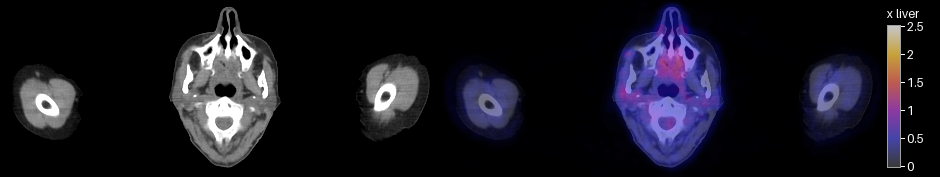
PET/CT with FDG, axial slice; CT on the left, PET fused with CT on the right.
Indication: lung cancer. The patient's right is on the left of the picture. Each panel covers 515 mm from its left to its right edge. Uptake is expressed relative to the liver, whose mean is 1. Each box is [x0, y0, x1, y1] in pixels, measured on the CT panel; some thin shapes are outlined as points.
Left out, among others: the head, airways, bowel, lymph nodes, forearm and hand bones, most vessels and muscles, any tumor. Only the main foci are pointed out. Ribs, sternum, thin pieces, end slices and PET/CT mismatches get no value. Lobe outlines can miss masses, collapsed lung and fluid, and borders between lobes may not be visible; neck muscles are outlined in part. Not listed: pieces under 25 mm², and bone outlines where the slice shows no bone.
Level of the upper cervical spine.
The left humerus is at [375, 83, 396, 109], mean uptake 0.3 times the liver's. Right humerus, [35, 93, 58, 115], mean uptake 0.1 times the liver's. Cervical vertebrae (parts of two levels): [205, 97, 242, 116] and [207, 104, 239, 142].